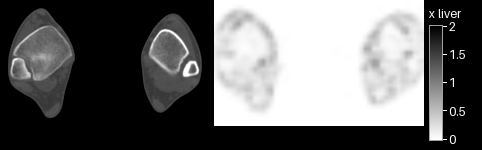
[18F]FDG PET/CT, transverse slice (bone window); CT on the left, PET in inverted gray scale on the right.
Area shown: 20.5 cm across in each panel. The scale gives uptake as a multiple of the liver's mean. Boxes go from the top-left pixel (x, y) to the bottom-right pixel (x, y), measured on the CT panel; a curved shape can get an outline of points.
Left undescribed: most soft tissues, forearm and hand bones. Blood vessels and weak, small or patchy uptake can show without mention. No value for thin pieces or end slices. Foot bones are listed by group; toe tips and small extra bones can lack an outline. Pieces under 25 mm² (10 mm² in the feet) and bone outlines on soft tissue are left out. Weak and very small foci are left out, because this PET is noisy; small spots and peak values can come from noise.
Lower legs.
[{"structure": "left fibula", "location": "(182, 59) to (198, 77)", "uptake": "mean uptake 0.3 times the liver's"}, {"structure": "right fibula", "location": "(10, 56) to (30, 80)", "uptake": "mean uptake 0.2 times the liver's"}, {"structure": "left tibia", "location": "(148, 28) to (189, 77)", "uptake": "mean uptake 0.2 times the liver's"}, {"structure": "right tibia", "location": "(14, 25) to (71, 80)", "uptake": "mean uptake 0.2 times the liver's"}]